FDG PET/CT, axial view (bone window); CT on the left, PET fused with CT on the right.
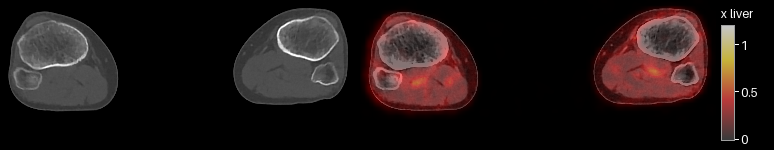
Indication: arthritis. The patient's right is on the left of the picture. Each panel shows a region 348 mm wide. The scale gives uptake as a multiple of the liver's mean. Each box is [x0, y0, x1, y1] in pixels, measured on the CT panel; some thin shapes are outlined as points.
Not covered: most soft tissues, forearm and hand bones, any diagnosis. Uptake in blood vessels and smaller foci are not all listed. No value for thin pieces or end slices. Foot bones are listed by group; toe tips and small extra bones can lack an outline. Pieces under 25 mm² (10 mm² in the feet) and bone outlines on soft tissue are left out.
Knee region.
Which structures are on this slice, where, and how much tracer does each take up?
[{"structure": "left fibula", "location": "[311, 62, 338, 84]", "uptake": "about 0.1 x liver"}, {"structure": "right fibula", "location": "[13, 67, 41, 89]", "uptake": "about 0.2 x liver"}, {"structure": "left tibia", "location": "[276, 15, 339, 60]", "uptake": "about 0.1 x liver"}, {"structure": "right tibia", "location": "[18, 19, 88, 71]", "uptake": "about 0.1 x liver"}]